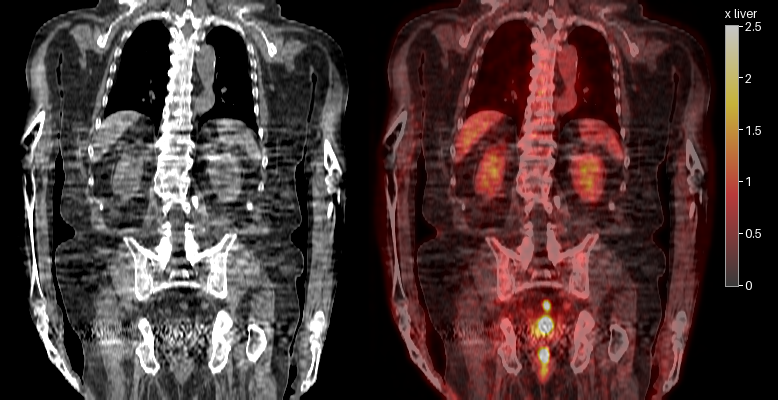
18F-FDG PET/CT, coronal reformat; left: CT; right: fused PET/CT.
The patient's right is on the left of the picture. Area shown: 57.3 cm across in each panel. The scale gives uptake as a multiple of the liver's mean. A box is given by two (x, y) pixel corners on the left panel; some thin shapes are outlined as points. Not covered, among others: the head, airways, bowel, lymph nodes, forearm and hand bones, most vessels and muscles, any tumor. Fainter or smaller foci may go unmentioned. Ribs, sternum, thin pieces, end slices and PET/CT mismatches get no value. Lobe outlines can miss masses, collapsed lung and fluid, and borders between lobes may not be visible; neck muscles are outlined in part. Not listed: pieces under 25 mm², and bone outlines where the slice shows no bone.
The plane lies in the back part of the trunk.
On this slice:
- Left kidney: (208, 153)-(241, 199); mean uptake 1.1 times the liver's
- Right kidney: (113, 153)-(142, 196); mean uptake 1.1 times the liver's
- Liver: (94, 112)-(139, 158); here 1.0 times the whole liver's mean
- Left lower lobe: (199, 31)-(257, 130); mean uptake 0.3 times the liver's
- Right lower lobe: (105, 53)-(169, 130); mean uptake 0.3 times the liver's
- Right middle lobe: (116, 78)-(125, 83)
- Left upper lobe: (212, 28)-(243, 46)
- Right upper lobe: (119, 22)-(168, 77); mean uptake 0.3 times the liver's
- Spleen: (217, 119)-(259, 161); mean uptake 0.8 times the liver's
- Aorta: (195, 44)-(215, 111); mean uptake 0.7 times the liver's
- Left deep back muscles: (193, 0)-(210, 18); mean uptake 0.4 times the liver's
- Right deep back muscles: (165, 0)-(184, 15); mean uptake 0.3 times the liver's
- Left gluteus maximus: (255, 300)-(271, 321)
- Right gluteus maximus: (94, 287)-(123, 399); mean uptake 0.3 times the liver's
- Left gluteus medius: (228, 244)-(271, 305) and (252, 316)-(257, 318); mean uptake 0.3 times the liver's
- Right gluteus medius: (106, 244)-(133, 305); mean uptake 0.3 times the liver's
- Left psoas: outline (194, 184) (196, 190) (199, 191) (205, 209) (205, 218) (201, 218) (201, 216) (198, 215) (198, 212) (196, 211) (196, 209) (199, 208) (201, 200) (199, 199) (198, 194) (195, 193)
- Right psoas: (146, 191)-(157, 224); mean uptake 0.4 times the liver's
- Left ilium: (209, 234)-(236, 296); mean uptake 0.6 times the liver's
- Left hip bone: (209, 309)-(233, 374); mean uptake 0.5 times the liver's
- Right ilium: (123, 237)-(152, 299); mean uptake 0.7 times the liver's
- Right hip bone: (135, 319)-(159, 374); mean uptake 0.5 times the liver's
- Sacrum: (146, 250)-(211, 293); mean uptake 0.5 times the liver's
- Left femur: (246, 325)-(265, 361); mean uptake 0.2 times the liver's
- Left humerus: (324, 141)-(338, 190); mean uptake 0.2 times the liver's
- Right humerus: (23, 109)-(44, 155); mean uptake 0.2 times the liver's
- Left scapula: outline (236, 9) (245, 9) (242, 12) (241, 18) (245, 22) (255, 22) (257, 27) (263, 31) (268, 43) (273, 44) (275, 47) (274, 55) (269, 55) (266, 41) (261, 31) (257, 30) (254, 24) (243, 24) (239, 16) (236, 15)
- Right scapula: outline (120, 0) (136, 0) (141, 5) (133, 8) (131, 15) (124, 15) (120, 21) (113, 24) (104, 46) (98, 46) (97, 41) (100, 34) (102, 37) (103, 34) (107, 34) (113, 22) (119, 16) (123, 16) (124, 12) (130, 11) (130, 6) (126, 2) (120, 2)
- Vertebrae (parts of 17 levels): (187, 0)-(190, 5) and (183, 9)-(193, 18) and (167, 12)-(183, 24) and (192, 16)-(208, 27) and (176, 31)-(196, 49) and (173, 47)-(193, 61) and (169, 59)-(192, 74) and (171, 75)-(191, 86) and (168, 87)-(191, 99) and (165, 100)-(190, 115) and (163, 112)-(191, 127) and (160, 128)-(192, 143) and (159, 144)-(191, 161) and (158, 162)-(189, 180) and (158, 181)-(188, 199) and (163, 203)-(170, 215) and (182, 203)-(189, 211) and (157, 222)-(170, 233) and (185, 222)-(203, 233) and (184, 234)-(197, 252) and (157, 237)-(170, 255); mean uptake 0.7 times the liver's
- Right ribs: (135, 12)-(165, 24) and (170, 25)-(177, 40) and (122, 31)-(130, 40) and (115, 47)-(120, 55) and (110, 66)-(115, 71) and (107, 78)-(111, 86) and (102, 97)-(106, 105) and (96, 119)-(99, 127) and (89, 147)-(92, 155) and (89, 175)-(92, 183) and (100, 203)-(101, 208)
- Left ribs: outline (210, 19) (224, 19) (225, 22) (233, 22) (234, 25) (239, 25) (243, 33) (240, 33) (240, 31) (236, 30) (235, 27) (229, 27) (228, 24) (214, 24) (214, 22) (210, 21) and (199, 31)-(205, 40) and (247, 44)-(252, 52) and (250, 59)-(255, 68) and (251, 75)-(256, 80) and (253, 87)-(257, 99) and (255, 106)-(257, 115) and (259, 128)-(262, 136) and (263, 156)-(267, 168) and (258, 184)-(263, 190) and (247, 203)-(251, 208)
There is increased uptake outside the named organs at (177, 350)-(186, 361) and (182, 300)-(187, 308) (brightest of these: peak over 2.5 x liver, where the scale ends). Uptake is also increased at (176, 316)-(190, 333) (peak over 2.5 x liver, where the scale ends).